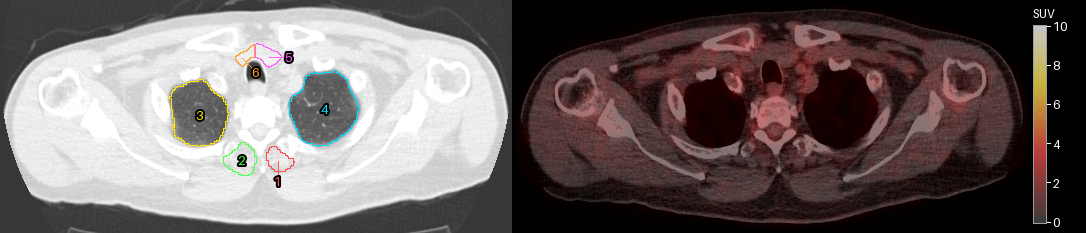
PET/CT with FDG, axial view (lung window); left: CT; right: fused PET/CT.
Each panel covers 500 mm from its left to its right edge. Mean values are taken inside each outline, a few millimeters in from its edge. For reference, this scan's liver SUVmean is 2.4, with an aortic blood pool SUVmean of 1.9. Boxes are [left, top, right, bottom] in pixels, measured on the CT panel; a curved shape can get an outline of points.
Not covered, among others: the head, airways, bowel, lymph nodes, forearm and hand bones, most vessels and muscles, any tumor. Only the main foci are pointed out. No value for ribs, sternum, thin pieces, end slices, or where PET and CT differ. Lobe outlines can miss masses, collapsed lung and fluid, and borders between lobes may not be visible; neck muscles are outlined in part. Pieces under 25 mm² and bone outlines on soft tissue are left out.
The slice passes through the thoracic inlet.
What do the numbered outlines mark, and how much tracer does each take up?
1: left deep back muscles, SUVmean 0.8
2: right deep back muscles, SUVmean 0.7
3: right upper lobe, SUVmean 0.6, well below the liver
4: left upper lobe, SUVmean 0.6, well below the liver
5: left thyroid lobe, SUVmean 1.0, below the liver
6: right thyroid lobe
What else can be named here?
Left clavicle: [279, 25, 324, 46]; SUVmean 1.1
Right clavicle: [186, 28, 237, 50]; SUVmean 1.6
Left humerus: [424, 57, 469, 102]; SUVmean 1.0
Right humerus: [39, 68, 90, 117]; SUVmean 0.9
Left scapula: outline 415,91 427,104 419,126 412,132 396,134 380,154 362,167 329,180 330,175 349,172 383,148 399,119 410,108; SUVmean 0.9
Right scapula: outline 94,99 129,150 170,171 184,172 187,177 184,179 163,172 135,158 115,138 93,135 82,124 82,118 and [94, 66, 100, 70]; SUVmean 1.1
Vertebrae (parts of three levels): [248, 96, 271, 103] and [238, 107, 279, 154] and [278, 139, 293, 155] and [224, 144, 237, 154]; SUVmean 1.8
Right ribs: [181, 70, 199, 80] and [152, 86, 168, 120] and [235, 105, 239, 117] and outline 157,136 178,147 203,149 222,144 222,149 220,152 199,157 184,157 164,148
Left ribs: [314, 59, 333, 69] and [351, 72, 365, 91] and [348, 109, 371, 146] and [289, 136, 314, 152]